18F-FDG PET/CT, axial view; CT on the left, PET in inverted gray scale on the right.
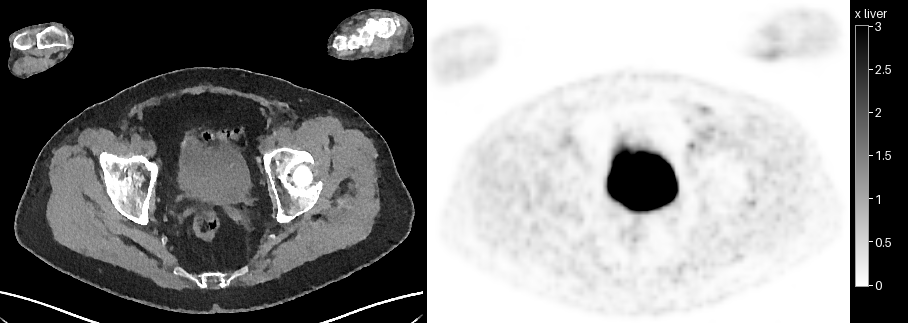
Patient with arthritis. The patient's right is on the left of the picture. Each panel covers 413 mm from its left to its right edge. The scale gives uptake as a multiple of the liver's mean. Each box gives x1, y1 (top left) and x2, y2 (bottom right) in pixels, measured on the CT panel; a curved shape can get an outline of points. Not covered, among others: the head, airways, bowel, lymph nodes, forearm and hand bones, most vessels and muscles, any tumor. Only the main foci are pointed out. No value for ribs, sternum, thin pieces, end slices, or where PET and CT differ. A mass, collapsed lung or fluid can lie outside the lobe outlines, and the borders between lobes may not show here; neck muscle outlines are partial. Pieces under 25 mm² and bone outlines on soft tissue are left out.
Pelvis.
Urinary bladder x1=178 y1=133 x2=251 y2=204: peak above 3 times the liver's mean, the top of the scale. The left external iliac or femoral artery is at x1=274 y1=128 x2=288 y2=139. Right external iliac or femoral artery at x1=131 y1=134 x2=142 y2=143. Left external iliac or femoral vein at x1=260 y1=135 x2=274 y2=153. The right external iliac or femoral vein is at x1=143 y1=140 x2=156 y2=156. Left gluteus maximus, outline 372,204 370,227 358,239 309,257 274,279 252,279 252,271 263,260 303,229, mean uptake 0.3 times the liver's. Right gluteus maximus outline 54,215 83,228 105,232 154,258 179,278 181,284 160,284 144,274 66,244 55,233: mean uptake 0.3 times the liver's. Left gluteus medius x1=326 y1=154 x2=373 y2=216: mean uptake 0.3 times the liver's. Right gluteus medius x1=51 y1=164 x2=99 y2=228: mean uptake 0.4 times the liver's. The left gluteus minimus is at x1=315 y1=148 x2=348 y2=208, mean uptake 0.4 times the liver's. Right gluteus minimus, outline 80,158 90,163 94,177 117,214 103,210 81,187 77,171, mean uptake 0.4 times the liver's. Left iliopsoas, x1=282 y1=121 x2=328 y2=148, mean uptake 0.4 times the liver's. The right iliopsoas is at x1=89 y1=132 x2=142 y2=157, mean uptake 0.4 times the liver's. The left ilium and acetabulum are at x1=262 y1=147 x2=321 y2=222, mean uptake 0.2 times the liver's. Right ilium and acetabulum, x1=100 y1=153 x2=159 y2=224, mean uptake 0.3 times the liver's. Sacrum at outline 176,268 182,269 190,276 231,276 239,269 246,268 246,271 230,279 225,287 215,281 207,281 205,287 199,287 188,276 175,273. Left femur: x1=292 y1=165 x2=315 y2=189.
On PET there is increased uptake at x1=180 y1=147 x2=250 y2=211, in or next to the urinary bladder (peak above 3 times the liver's mean, the top of the scale).